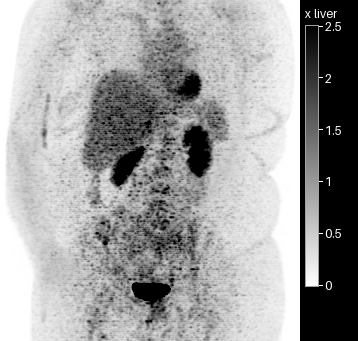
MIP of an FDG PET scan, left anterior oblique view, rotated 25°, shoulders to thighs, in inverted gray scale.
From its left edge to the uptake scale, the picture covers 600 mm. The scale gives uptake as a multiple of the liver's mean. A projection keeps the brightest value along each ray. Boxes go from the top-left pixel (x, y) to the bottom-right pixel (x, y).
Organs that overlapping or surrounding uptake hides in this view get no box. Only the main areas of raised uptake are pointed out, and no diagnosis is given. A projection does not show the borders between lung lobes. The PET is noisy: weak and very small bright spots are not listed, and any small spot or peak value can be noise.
Heart (131, 50) to (204, 109): peak above 2.5 times the liver's mean, the top of the scale. Liver, (81, 69) to (182, 178), projected value about 1.6 x the liver's mean. Spleen, (179, 97) to (228, 143), projected value about 1.2 x the liver's mean. Left kidney, (177, 121) to (215, 183), peak above 2.5 times the liver's mean, the top of the scale. The right kidney is at (106, 142) to (149, 192), peak above 2.5 times the liver's mean, the top of the scale. Urinary bladder (130, 277) to (172, 308): peak above 2.5 times the liver's mean, the top of the scale.